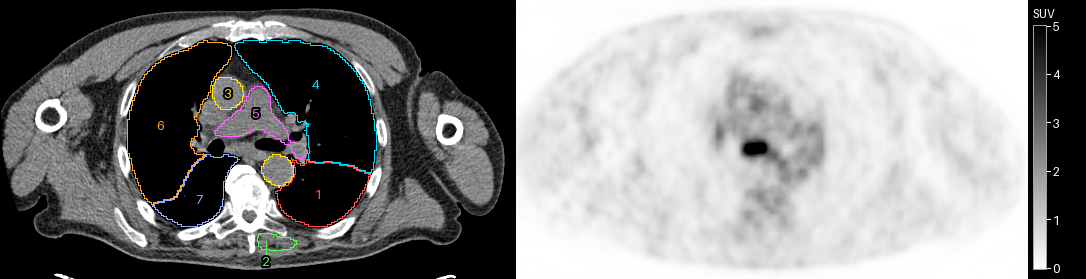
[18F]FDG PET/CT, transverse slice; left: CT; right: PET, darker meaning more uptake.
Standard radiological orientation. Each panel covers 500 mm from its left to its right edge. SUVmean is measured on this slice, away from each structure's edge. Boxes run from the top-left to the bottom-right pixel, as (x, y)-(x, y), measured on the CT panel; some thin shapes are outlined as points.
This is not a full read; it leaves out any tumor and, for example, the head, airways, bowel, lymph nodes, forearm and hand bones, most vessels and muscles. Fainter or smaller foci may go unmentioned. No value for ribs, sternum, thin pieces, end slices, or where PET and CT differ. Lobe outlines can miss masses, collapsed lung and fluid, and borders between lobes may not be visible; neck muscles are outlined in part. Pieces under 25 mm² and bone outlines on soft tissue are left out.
Chest.
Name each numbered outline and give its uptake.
1: lower lobe of the left lung, mean SUV 0.5
2: left paraspinal muscles, mean SUV 0.7
3: aorta, mean SUV 1.8
4: upper lobe of the left lung, mean SUV 0.4
5: pulmonary artery, mean SUV 1.6
6: upper lobe of the right lung, mean SUV 0.4
7: lower lobe of the right lung, mean SUV 0.6
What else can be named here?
Right paraspinal muscles: (206, 231)-(247, 250); mean SUV 0.9
Left humerus: (436, 114)-(462, 144); mean SUV 0.4
Right humerus: (35, 99)-(66, 131); mean SUV 0.6
Right scapula: outline (116, 209) (132, 229) (144, 236) (146, 241) (144, 245) (136, 242) (125, 231) (119, 222)
Sternum: (229, 21)-(269, 40)
Vertebrae (parts of two levels): (234, 166)-(254, 178) and outline (235, 166) (239, 167) (234, 170) (231, 187) (240, 180) (262, 182) (268, 191) (263, 213) (283, 225) (285, 235) (263, 227) (254, 230) (240, 227) (222, 238) (215, 235) (215, 228) (234, 216) (234, 202) (226, 190) (226, 180) and (248, 234)-(254, 250); mean SUV 1.4
Right ribs: (121, 85)-(134, 116) and (118, 146)-(130, 178) and (138, 202)-(156, 224) and outline (228, 203) (231, 214) (221, 217) (213, 231) (194, 238) (181, 238) (178, 235) (217, 219)
Left ribs: (354, 63)-(373, 93) and (377, 120)-(385, 145) and (366, 168)-(380, 196) and (267, 201)-(280, 217) and (317, 219)-(353, 238)
A focus of increased uptake lies in the chest, near the midline, next to the lower lobe of the right lung and the pulmonary artery, at (226, 139)-(259, 157); peak above the display maximum of SUV 5.